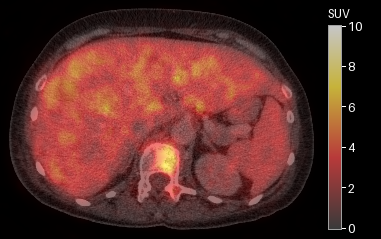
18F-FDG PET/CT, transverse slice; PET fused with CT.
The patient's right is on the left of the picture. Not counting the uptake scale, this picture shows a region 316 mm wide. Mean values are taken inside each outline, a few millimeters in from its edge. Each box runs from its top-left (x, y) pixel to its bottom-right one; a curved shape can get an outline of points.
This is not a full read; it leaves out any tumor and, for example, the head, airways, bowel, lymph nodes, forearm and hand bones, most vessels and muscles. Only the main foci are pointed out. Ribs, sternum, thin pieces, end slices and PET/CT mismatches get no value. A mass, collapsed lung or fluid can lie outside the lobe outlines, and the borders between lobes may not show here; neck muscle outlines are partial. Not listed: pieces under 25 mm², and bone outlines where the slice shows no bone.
The slice passes through the abdomen.
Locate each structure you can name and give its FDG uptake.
The left adrenal gland is at (202, 130) to (212, 147). Right adrenal gland: (119, 141) to (140, 171). Left kidney (194, 153) to (241, 195): SUVmean about 1.9. Liver, (34, 38) to (270, 195), SUVmean about 3.2. Pancreas at (211, 125) to (235, 144). Spleen (228, 99) to (289, 194): SUVmean about 2.8. Stomach (228, 98) to (258, 123): SUVmean about 2.3; in or next to it: peak SUV 5.2 in this picture. The aorta is at (171, 121) to (195, 143), SUVmean about 1.7. The inferior vena cava is at (134, 121) to (155, 140). The portal and splenic vein is at (227, 124) to (250, 135) and (204, 121) to (216, 132). Left deep back muscles, (164, 196) to (226, 220), SUVmean about 0.8. The right deep back muscles are at (99, 196) to (155, 218), SUVmean about 0.7. The vertebra is at (137, 144) to (194, 202), SUVmean about 4.5. Right ribs: (36, 75) to (46, 89) and (31, 107) to (36, 120) and (36, 162) to (44, 174) and (107, 192) to (113, 197) and (76, 199) to (89, 204). Left ribs at (282, 85) to (290, 97) and (287, 112) to (292, 121) and (288, 153) to (293, 163) and (250, 195) to (261, 204) and (208, 196) to (221, 201).
There is increased uptake at (62, 60) to (86, 95), (97, 94) to (111, 113), (192, 58) to (214, 76), (47, 80) to (59, 103), (131, 59) to (144, 88) and (172, 67) to (186, 83) (brightest of these: peak SUV 6.7 in this picture).